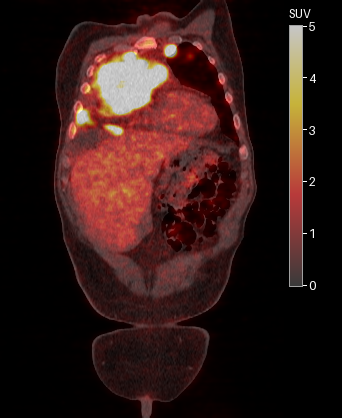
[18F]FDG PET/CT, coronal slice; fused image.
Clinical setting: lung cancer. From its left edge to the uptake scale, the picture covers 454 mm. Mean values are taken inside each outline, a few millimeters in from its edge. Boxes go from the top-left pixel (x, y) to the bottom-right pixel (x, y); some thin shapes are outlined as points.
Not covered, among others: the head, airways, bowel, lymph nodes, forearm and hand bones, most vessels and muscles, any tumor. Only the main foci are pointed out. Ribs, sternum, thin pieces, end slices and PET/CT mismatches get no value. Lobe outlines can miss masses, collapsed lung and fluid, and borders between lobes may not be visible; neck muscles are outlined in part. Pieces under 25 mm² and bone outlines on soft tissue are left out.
The plane lies in the front part of the trunk.
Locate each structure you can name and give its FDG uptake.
Anatomy and uptake:
Liver: (70, 133) to (187, 250); SUVmean 1.8
Left upper lobe: outline (182, 43) (189, 43) (203, 52) (208, 63) (214, 67) (217, 73) (217, 81) (221, 86) (223, 96) (231, 112) (232, 126) (237, 140) (223, 132) (221, 118) (213, 104) (212, 97) (200, 89) (186, 85) (174, 74) (168, 63) (168, 58) (173, 58) (176, 55) (177, 47); SUVmean 0.5, well below the liver
Stomach: outline (188, 141) (197, 142) (199, 149) (196, 155) (186, 160) (185, 164) (171, 173) (167, 185) (160, 190) (158, 180) (164, 170) (165, 157) (173, 152) (179, 144); SUVmean 0.9, below the liver
Myocardium: (186, 97) to (217, 134); SUVmean 1.3, below the liver
Left ventricle: (195, 109) to (213, 128); SUVmean 1.4, below the liver
Right ventricle: (147, 90) to (198, 136); SUVmean 1.4, below the liver
Sternum: (133, 36) to (155, 51)
Right ribs: (94, 54) to (103, 61) and (86, 66) to (92, 76) and (80, 82) to (89, 93) and (73, 101) to (81, 111) and (68, 124) to (75, 138)
Left ribs: (179, 37) to (181, 42) and (193, 43) to (201, 50) and (208, 56) to (214, 63) and (218, 73) to (224, 83) and (225, 92) to (232, 102) and (233, 114) to (239, 128) and (240, 144) to (246, 156)
An area of increased uptake lies in the chest, right of the midline, covering (86, 51) to (167, 115); peak above SUV 5, the top of the scale. Focal uptake in the chest, left of the midline, next to the left upper lobe, at (163, 45) to (176, 57): peak above SUV 5, the top of the scale. Focal uptake in the chest, right of the midline, next to a right rib, at (75, 109) to (93, 126): peak above SUV 5, the top of the scale. There is a focus of increased uptake in the chest, right of the midline, next to the liver (peak above SUV 5, the top of the scale), at (104, 124) to (121, 134).